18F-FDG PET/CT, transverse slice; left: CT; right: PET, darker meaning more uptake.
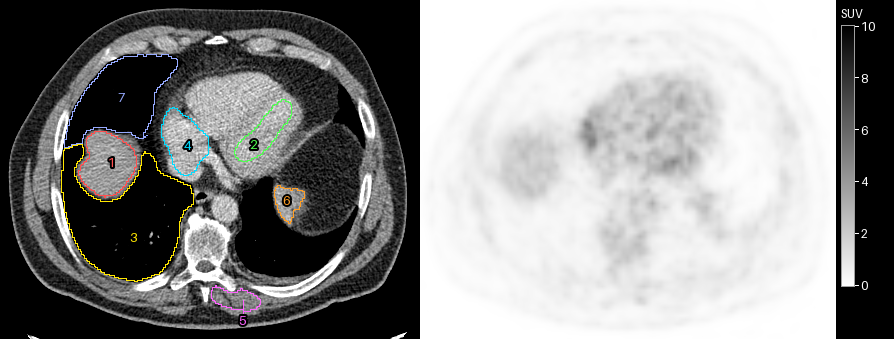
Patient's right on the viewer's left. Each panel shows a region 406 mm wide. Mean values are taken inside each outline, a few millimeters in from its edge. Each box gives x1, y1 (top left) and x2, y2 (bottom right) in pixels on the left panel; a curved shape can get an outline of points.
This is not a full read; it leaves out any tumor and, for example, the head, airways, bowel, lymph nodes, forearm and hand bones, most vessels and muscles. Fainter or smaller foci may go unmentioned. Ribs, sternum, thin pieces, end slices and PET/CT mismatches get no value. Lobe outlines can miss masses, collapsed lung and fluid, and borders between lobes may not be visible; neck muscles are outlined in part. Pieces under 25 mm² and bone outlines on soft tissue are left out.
Lower chest and upper abdomen.
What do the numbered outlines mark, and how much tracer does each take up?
1: liver, SUVmean 2.0
2: left ventricle, SUVmean 2.5
3: right lower lobe, SUVmean 0.5
4: right atrium, SUVmean 2.6
5: left deep back muscles, SUVmean 0.7
6: spleen, SUVmean 2.1
7: right middle lobe, SUVmean 0.3
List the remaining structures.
Left lower lobe: x1=235 y1=178 x2=356 y2=283; SUVmean 0.6
Left upper lobe: x1=335 y1=87 x2=362 y2=143
Myocardium: x1=220 y1=88 x2=304 y2=177; SUVmean 2.5
Right ventricle: x1=189 y1=71 x2=279 y2=135; SUVmean 2.1
Aorta: x1=211 y1=195 x2=239 y2=223; SUVmean 1.7
Inferior vena cava: x1=168 y1=158 x2=202 y2=181
Right deep back muscles: x1=149 y1=287 x2=197 y2=304; SUVmean 0.5
Vertebrae (parts of two levels): x1=171 y1=219 x2=234 y2=291 and x1=201 y1=287 x2=208 y2=300; SUVmean 1.8
Right ribs: x1=54 y1=113 x2=66 y2=161 and outline 54,188 62,204 66,227 70,233 71,249 79,261 67,246 58,226 52,203 and x1=137 y1=273 x2=168 y2=290
Left ribs: x1=358 y1=102 x2=374 y2=138 and x1=358 y1=176 x2=370 y2=217 and outline 340,255 336,266 322,280 300,294 271,295 251,286 282,288 300,284